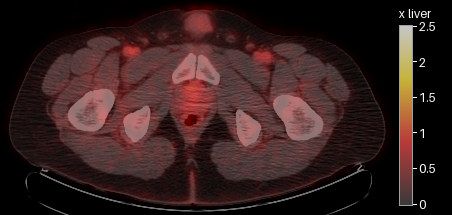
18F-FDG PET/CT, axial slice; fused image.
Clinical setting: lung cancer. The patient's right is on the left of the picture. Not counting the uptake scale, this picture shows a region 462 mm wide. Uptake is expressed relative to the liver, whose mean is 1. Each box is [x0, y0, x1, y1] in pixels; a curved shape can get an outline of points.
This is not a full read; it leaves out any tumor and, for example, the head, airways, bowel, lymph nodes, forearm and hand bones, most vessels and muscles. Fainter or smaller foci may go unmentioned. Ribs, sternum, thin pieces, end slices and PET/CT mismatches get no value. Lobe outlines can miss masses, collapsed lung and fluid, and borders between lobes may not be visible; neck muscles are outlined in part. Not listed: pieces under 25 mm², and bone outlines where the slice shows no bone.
The slice passes through the pelvis.
Outlined structures:
Right femoral artery: [124, 47, 130, 53]
Left gluteus maximus: [213, 141, 315, 178]; mean uptake 0.2 times the liver's
Right gluteus maximus: [65, 134, 172, 177]; mean uptake 0.2 times the liver's
Left iliopsoas: [274, 61, 295, 91]; mean uptake 0.2 times the liver's
Right iliopsoas: [95, 54, 118, 84]; mean uptake 0.3 times the liver's
Left ischium: [236, 110, 260, 145]; mean uptake 0.4 times the liver's
Left pubic bone: [196, 55, 219, 84]; mean uptake 0.4 times the liver's
Right ischium: [123, 106, 149, 141]; mean uptake 0.4 times the liver's
Right pubic bone: [172, 54, 195, 82]; mean uptake 0.5 times the liver's
Left femur: [273, 94, 323, 140]; mean uptake 0.3 times the liver's
Right femur: [68, 89, 114, 131]; mean uptake 0.3 times the liver's